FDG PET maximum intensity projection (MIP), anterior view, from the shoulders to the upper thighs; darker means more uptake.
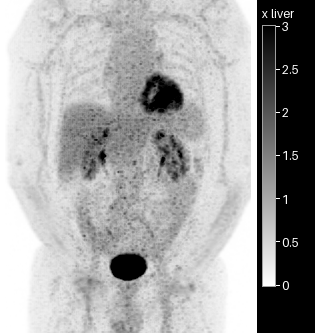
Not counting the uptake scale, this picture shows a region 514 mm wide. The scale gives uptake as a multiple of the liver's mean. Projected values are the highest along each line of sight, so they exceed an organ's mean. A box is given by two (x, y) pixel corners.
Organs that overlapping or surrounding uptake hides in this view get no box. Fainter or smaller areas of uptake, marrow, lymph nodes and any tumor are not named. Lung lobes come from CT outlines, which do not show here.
The heart is at (106, 64)-(185, 121), peak above 3 times the liver's mean, the top of the scale. Spleen, (150, 97)-(206, 143), projected value about 1.0 x the liver's mean. The liver is at (56, 100)-(167, 184), projected value about 1.3 x the liver's mean. Right kidney, (70, 118)-(115, 181), peak above 3 times the liver's mean, the top of the scale. Left kidney, (148, 125)-(193, 187), peak above 3 times the liver's mean, the top of the scale. Urinary bladder (108, 251)-(147, 282): peak above 3 times the liver's mean, the top of the scale.